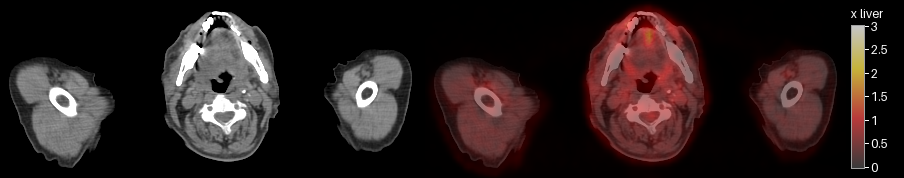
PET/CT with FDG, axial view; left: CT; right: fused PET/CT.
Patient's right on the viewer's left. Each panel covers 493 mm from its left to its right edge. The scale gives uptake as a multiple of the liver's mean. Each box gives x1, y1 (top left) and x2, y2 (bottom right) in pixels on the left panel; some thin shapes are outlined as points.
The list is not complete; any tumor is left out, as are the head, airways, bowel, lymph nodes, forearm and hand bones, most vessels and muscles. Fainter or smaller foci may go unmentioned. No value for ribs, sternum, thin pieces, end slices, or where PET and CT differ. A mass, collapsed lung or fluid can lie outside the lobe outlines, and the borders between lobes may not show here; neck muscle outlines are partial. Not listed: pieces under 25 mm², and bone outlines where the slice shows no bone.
Level of the middle cervical spine.
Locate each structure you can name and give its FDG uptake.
Left humerus, x1=356 y1=81 x2=377 y2=106, mean uptake 0.2 times the liver's. Right humerus x1=49 y1=88 x2=75 y2=115: mean uptake 0.4 times the liver's. Cervical vertebra at x1=199 y1=98 x2=246 y2=133.
There is a focus of increased uptake at the level of the middle of the neck, over 4 cm in front of the spine, near the midline (peak uptake 1.7 times the liver's mean), at x1=221 y1=31 x2=226 y2=41.